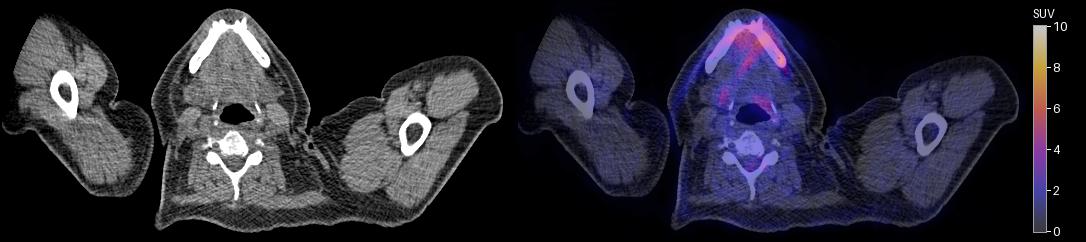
FDG PET/CT, axial view; CT on the left, PET fused with CT on the right.
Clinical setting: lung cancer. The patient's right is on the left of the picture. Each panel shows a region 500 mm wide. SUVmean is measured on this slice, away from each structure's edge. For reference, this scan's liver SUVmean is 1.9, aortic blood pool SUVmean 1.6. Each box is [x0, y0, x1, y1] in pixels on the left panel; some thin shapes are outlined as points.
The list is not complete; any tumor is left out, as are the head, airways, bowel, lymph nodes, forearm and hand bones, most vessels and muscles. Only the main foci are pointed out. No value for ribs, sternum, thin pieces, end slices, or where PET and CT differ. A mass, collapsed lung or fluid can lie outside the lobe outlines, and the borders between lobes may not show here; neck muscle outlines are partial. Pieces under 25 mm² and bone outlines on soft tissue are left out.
Level of the middle cervical spine.
Left paraspinal muscles (part), [243, 175, 262, 197], mean SUV 1.1. Left humerus [400, 111, 430, 154]: mean SUV 0.9. Right humerus, [50, 69, 77, 117], mean SUV 0.8. The cervical vertebrae (parts of two levels) are at [204, 131, 244, 154] and [256, 138, 263, 145] and [241, 148, 246, 154] and outline 209,152 217,155 221,164 230,172 240,171 250,155 260,152 261,161 258,164 250,164 238,178 235,185 238,189 237,197 226,171 220,164 207,161, mean SUV 2.0.
An area of increased uptake lies at the level of the middle of the neck, over 4 cm in front of the spine, near the midline, covering [191, 17, 273, 76]; SUV up to 6.1 here. There is a focus of increased uptake at the level of the middle of the neck, right of the midline, in front of the spine (SUV up to 3.8 here), at [200, 85, 212, 105]. Focal uptake at the level of the middle of the neck, left of the midline, in front of the spine, at [236, 93, 259, 121]: SUV up to 3.8 here.